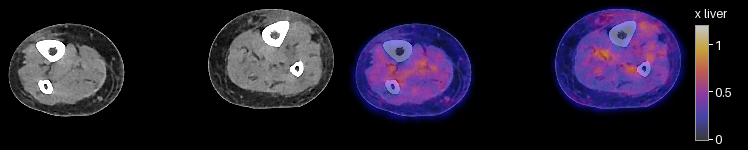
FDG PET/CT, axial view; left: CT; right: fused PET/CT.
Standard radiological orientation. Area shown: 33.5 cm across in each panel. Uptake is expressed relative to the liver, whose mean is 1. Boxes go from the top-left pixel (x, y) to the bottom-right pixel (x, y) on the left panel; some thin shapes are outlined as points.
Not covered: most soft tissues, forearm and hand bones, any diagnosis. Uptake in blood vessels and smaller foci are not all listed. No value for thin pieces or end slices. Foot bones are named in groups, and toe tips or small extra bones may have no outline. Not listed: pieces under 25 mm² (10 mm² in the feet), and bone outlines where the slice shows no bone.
The slice passes through the lower legs.
[{"structure": "left fibula", "location": "(290, 61) to (304, 76)"}, {"structure": "right fibula", "location": "(38, 80) to (52, 93)"}, {"structure": "left tibia", "location": "(262, 20) to (289, 46)", "uptake": "mean uptake 0.1 times the liver's"}, {"structure": "right tibia", "location": "(36, 38) to (64, 62)", "uptake": "mean uptake 0.1 times the liver's"}]